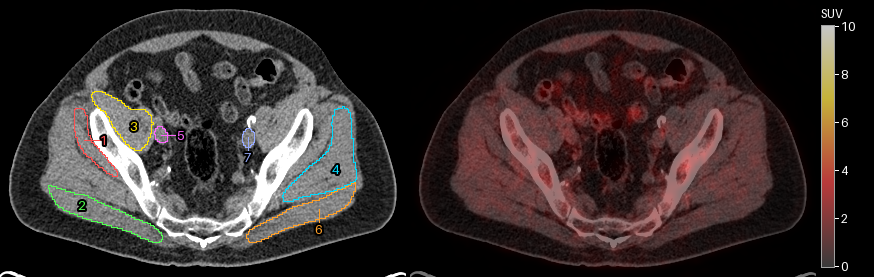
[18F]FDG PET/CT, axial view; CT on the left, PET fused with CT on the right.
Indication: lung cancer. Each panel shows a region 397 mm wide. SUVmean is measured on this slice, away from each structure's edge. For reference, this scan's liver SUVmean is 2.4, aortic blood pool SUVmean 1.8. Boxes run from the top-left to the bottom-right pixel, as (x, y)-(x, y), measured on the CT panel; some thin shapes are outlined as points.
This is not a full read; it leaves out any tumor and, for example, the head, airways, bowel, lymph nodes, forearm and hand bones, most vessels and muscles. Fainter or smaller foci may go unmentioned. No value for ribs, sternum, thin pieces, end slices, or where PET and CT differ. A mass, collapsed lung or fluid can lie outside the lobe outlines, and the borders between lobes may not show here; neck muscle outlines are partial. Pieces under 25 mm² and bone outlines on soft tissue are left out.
The slice passes through the pelvis.
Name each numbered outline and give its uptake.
1: right gluteus minimus, mean SUV 1.0
2: right gluteus maximus, mean SUV 0.9
3: right iliopsoas muscle, mean SUV 1.1
4: left gluteus medius, mean SUV 1.1
5: right iliac vein
6: left gluteus maximus, mean SUV 0.8
7: left iliac vein
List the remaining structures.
Left iliac artery: (246, 115)-(254, 127)
Right iliac artery: (154, 117)-(161, 125)
Right gluteus medius: outline (60, 111) (67, 111) (70, 115) (71, 142) (76, 153) (127, 191) (130, 194) (127, 202) (111, 201) (91, 190) (69, 190) (48, 184) (51, 134); mean SUV 1.2
Left gluteus minimus: outline (323, 108) (333, 109) (327, 141) (310, 164) (291, 173) (292, 163) (306, 150) (316, 133) (316, 117); mean SUV 0.9
Left iliopsoas muscle: (254, 86)-(315, 148); mean SUV 0.8
Left iliac bone: outline (302, 109) (308, 109) (311, 115) (307, 145) (291, 163) (261, 213) (258, 216) (249, 213) (248, 205) (257, 188) (255, 177) (260, 173) (263, 160) (288, 134); mean SUV 1.7
Right iliac bone: outline (95, 109) (104, 112) (116, 136) (138, 155) (148, 181) (153, 182) (151, 193) (158, 203) (158, 213) (156, 210) (150, 216) (145, 213) (122, 174) (95, 144) (91, 130) (91, 112); mean SUV 1.6
Sacrum: (157, 208)-(251, 247); mean SUV 0.9